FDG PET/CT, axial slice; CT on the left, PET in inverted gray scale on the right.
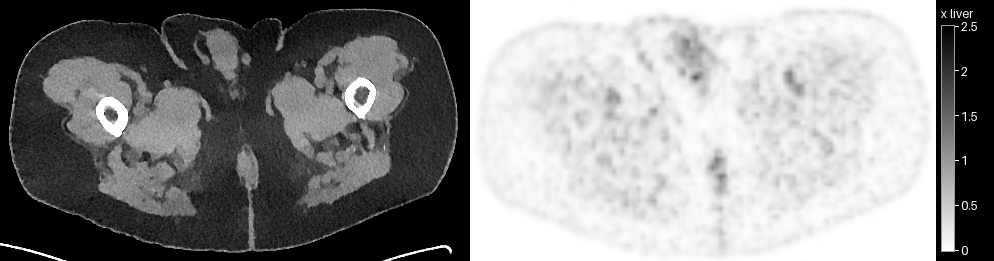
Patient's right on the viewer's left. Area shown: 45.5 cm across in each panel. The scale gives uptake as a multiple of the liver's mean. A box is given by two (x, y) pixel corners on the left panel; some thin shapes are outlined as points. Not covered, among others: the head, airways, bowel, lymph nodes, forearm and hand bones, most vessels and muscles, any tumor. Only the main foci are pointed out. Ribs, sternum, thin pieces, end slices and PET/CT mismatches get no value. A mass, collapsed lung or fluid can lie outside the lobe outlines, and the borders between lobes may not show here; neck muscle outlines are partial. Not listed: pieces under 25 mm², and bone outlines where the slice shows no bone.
Upper thighs.
| Structure | Location | Uptake |
|---|---|---|
| left gluteus maximus | (308, 140)-(385, 204) | mean uptake 0.3 times the liver's |
| right gluteus maximus | (102, 157)-(188, 213) | mean uptake 0.3 times the liver's |
| left femur | (346, 76)-(377, 117) | mean uptake 0.3 times the liver's |
| right femur | (95, 95)-(126, 135) | mean uptake 0.3 times the liver's |